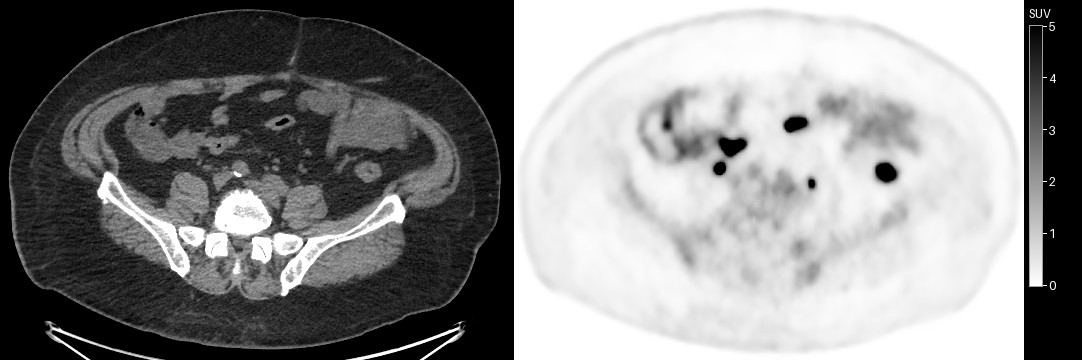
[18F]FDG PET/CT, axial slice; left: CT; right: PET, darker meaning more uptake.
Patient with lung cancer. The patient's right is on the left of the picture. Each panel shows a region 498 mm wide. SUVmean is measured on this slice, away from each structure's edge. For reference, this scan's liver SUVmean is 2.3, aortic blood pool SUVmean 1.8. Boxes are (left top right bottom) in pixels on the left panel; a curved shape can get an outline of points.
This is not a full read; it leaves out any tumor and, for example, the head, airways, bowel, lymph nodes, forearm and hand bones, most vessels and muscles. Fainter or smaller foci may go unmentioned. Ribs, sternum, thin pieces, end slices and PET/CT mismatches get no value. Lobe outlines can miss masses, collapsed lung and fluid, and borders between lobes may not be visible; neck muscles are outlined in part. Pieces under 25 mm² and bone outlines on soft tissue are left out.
Pelvic level.
Left iliac artery: (264 175 286 193). Right iliac artery at (232 161 246 175). Left iliac vein (245 180 280 206): SUVmean about 1.9, below the liver. Right common iliac vein: (213 172 229 188). The left deep back muscles are at (244 265 277 297), SUVmean about 0.6. The right deep back muscles are at (191 255 230 292), SUVmean about 0.7. Left gluteus medius (307 224 401 286): SUVmean about 0.5. Right gluteus medius, (98 205 164 263), SUVmean about 0.4. The left iliopsoas is at (282 187 378 234), SUVmean about 0.6. Right iliopsoas, (127 174 206 221), SUVmean about 0.4. The left ilium is at outline 393,195 398,198 404,212 399,223 386,223 328,247 307,268 299,283 283,293 281,274 309,239 353,229 385,198, SUVmean about 1.2. Right ilium outline 105,173 116,179 124,194 139,209 173,226 188,261 188,268 182,276 172,269 161,245 143,225 111,201 103,201 98,192: SUVmean about 1.3. The sacrum is at (274 235 301 254) and (179 227 202 245) and (206 234 224 245) and (253 238 271 250), SUVmean about 1.6. The vertebra is at (215 192 270 233) and (212 243 226 255) and (252 245 264 260) and (234 261 239 271), SUVmean about 1.3.
There is increased uptake outside the named organs at (204 138 231 156), (362 163 382 181), (270 117 292 131), (200 162 211 174) and (295 180 300 187) (brightest of these: peak over SUV 5, where the scale ends).